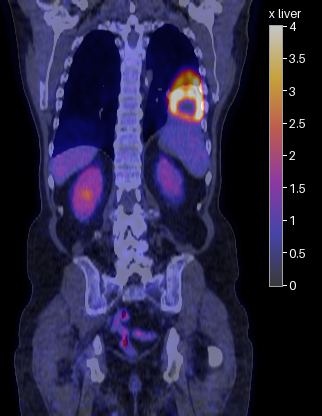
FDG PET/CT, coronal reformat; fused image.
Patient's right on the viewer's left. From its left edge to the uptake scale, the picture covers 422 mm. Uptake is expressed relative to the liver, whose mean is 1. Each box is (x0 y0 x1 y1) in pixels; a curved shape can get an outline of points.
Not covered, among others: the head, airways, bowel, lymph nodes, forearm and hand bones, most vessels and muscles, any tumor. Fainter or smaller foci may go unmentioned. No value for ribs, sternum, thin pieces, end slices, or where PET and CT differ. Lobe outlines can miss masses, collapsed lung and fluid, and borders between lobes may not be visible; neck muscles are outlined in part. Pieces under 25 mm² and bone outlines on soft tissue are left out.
The plane lies in the back part of the trunk.
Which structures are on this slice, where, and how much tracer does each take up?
Left kidney: (156 160 182 199). The right kidney is at (73 169 102 221), mean uptake 1.8 times the liver's. The liver is at (53 147 97 187), here 1.1 times the whole liver's mean. Left lower lobe, (143 31 189 140) and (184 125 187 127), mean uptake 0.4 times the liver's. Right lower lobe (53 59 119 155): mean uptake 0.4 times the liver's. The left upper lobe is at outline 161,25 173,25 180,34 185,34 195,53 197,68 194,68 193,65 188,65 190,50 184,43 178,43 174,37 169,37 168,33 159,33. Right upper lobe (67 31 119 80): mean uptake 0.3 times the liver's. Spleen (158 125 207 177): mean uptake 0.9 times the liver's. Aorta at (144 66 154 90). The left deep back muscles are at (136 0 152 21) and (147 231 159 240), mean uptake 0.4 times the liver's. The right deep back muscles are at (110 0 127 24), mean uptake 0.4 times the liver's. The left gluteus maximus is at (191 378 224 415) and (205 294 230 349), mean uptake 0.3 times the liver's. Right gluteus maximus (35 300 75 415): mean uptake 0.3 times the liver's. Left gluteus medius (183 263 205 324): mean uptake 0.3 times the liver's. Right gluteus medius (61 263 83 315): mean uptake 0.4 times the liver's. Right psoas at (106 191 113 212). Left ilium (163 253 193 312): mean uptake 0.6 times the liver's. Left hip bone, (164 328 182 384), mean uptake 0.3 times the liver's. Right ilium (73 256 103 315): mean uptake 0.7 times the liver's. The right hip bone is at (87 338 103 381), mean uptake 0.3 times the liver's. Sacrum (102 275 165 312): mean uptake 0.6 times the liver's. The left clavicle is at (180 0 192 5). Right clavicle: (71 0 86 8). The left femur is at (209 347 221 368). The left humerus is at (214 0 226 8). The right humerus is at (37 0 59 15), mean uptake 0.4 times the liver's. Left scapula, outline 202,0 213,0 213,2 214,3 217,3 217,5 219,6 219,8 220,9 220,12 219,13 219,15 215,15 214,16 214,18 213,19 213,24 212,25 212,40 213,41 213,49 215,53 215,77 216,78 216,80 218,81 218,99 216,99 215,100 215,102 215,100 213,99 213,94 215,93 215,91 217,87 217,84 216,83 216,78 214,77 214,53 213,52 213,44 212,43 211,38 210,37 210,31 208,30 208,28 206,27 206,25 205,24 202,24 202,22 201,21 194,21 194,19 192,18 192,16 190,15 190,13 188,12 188,3 193,3 193,5 194,6 199,6 200,5 200,3 202,2, mean uptake 0.4 times the liver's. Right scapula, outline 59,3 64,3 68,15 72,19 77,16 77,21 68,30 62,30 56,41 47,78 47,105 46,108 41,108 40,81 45,80 54,43 54,31 50,24 46,24 45,16 50,16, mean uptake 0.4 times the liver's. Vertebrae (parts of 17 levels), (130 3 134 12) and (127 16 138 24) and (112 22 130 37) and (135 22 150 33) and (122 34 141 52) and (122 53 141 68) and (121 69 139 83) and (120 84 139 96) and (118 97 140 112) and (117 113 139 127) and (114 131 141 146) and (114 147 141 168) and (115 166 140 187) and (117 188 121 199) and (136 191 139 199) and outline 136,203 141,210 152,210 157,215 142,219 138,225 138,237 133,234 131,224 125,225 123,237 120,237 117,219 109,218 109,216 114,210 118,209 118,206 121,206 121,212 125,216 132,216 and (113 222 118 234) and (139 222 146 234) and (95 231 100 237) and (115 231 143 252) and (144 241 147 249) and (114 244 149 268) and (115 263 147 274), mean uptake 0.8 times the liver's. Right ribs: (100 22 112 30) and (72 38 82 49) and (115 38 121 46) and (120 47 123 55) and (65 59 71 68) and (61 75 67 83) and (56 88 62 96) and (56 100 61 112) and (54 119 58 127) and (49 144 52 155) and (48 175 53 187) and (59 206 61 215). The left ribs are at (152 22 162 27) and (184 28 194 40) and (143 38 148 46) and (194 50 201 58) and (199 69 204 74) and (200 84 207 93) and (202 100 207 112) and (202 119 206 130) and (206 141 210 152) and (205 172 210 184) and (197 203 200 209).
On PET there is increased uptake at (81 191 91 199), in or next to the right kidney (peak uptake 2.5 times the liver's mean).
Increased uptake in the chest, left of the midline, next to the left lower lobe covers (166 69 204 121) (peak above 4 times the liver's mean, the top of the scale).